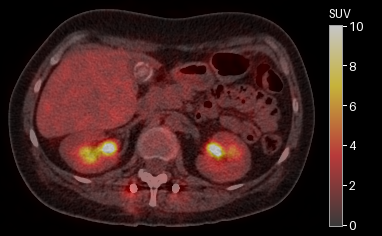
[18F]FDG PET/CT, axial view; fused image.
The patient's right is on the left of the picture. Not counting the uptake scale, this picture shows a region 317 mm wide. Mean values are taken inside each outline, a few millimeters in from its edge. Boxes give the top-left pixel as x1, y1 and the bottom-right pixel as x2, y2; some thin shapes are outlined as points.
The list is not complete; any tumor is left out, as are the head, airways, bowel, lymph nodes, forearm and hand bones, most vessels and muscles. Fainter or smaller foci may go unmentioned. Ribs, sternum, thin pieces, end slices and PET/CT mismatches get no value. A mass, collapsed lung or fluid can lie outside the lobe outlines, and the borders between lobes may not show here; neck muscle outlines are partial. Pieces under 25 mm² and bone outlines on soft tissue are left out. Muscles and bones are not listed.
Abdominal level.
The gallbladder is at x1=128 y1=58 x2=149 y2=71. Left kidney x1=196 y1=132 x2=251 y2=182: SUVmean about 2.7. The right kidney is at x1=59 y1=129 x2=117 y2=172, SUVmean about 3.0. The liver is at x1=36 y1=44 x2=143 y2=137, SUVmean about 2.2. The pancreas is at x1=150 y1=83 x2=187 y2=108, SUVmean about 1.6. The stomach is at x1=172 y1=50 x2=251 y2=89, SUVmean about 1.2. The aorta is at x1=165 y1=112 x2=181 y2=129, SUVmean about 1.5.
On PET there is increased uptake at x1=206 y1=141 x2=239 y2=161, in or next to the left kidney (peak over SUV 10, where the scale ends). Increased uptake in or close to the right kidney lies at x1=78 y1=140 x2=117 y2=164; peak over SUV 10, where the scale ends.